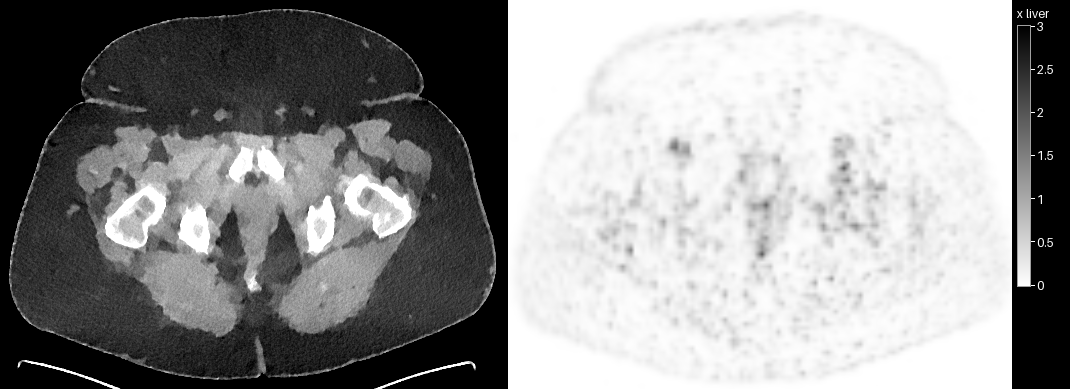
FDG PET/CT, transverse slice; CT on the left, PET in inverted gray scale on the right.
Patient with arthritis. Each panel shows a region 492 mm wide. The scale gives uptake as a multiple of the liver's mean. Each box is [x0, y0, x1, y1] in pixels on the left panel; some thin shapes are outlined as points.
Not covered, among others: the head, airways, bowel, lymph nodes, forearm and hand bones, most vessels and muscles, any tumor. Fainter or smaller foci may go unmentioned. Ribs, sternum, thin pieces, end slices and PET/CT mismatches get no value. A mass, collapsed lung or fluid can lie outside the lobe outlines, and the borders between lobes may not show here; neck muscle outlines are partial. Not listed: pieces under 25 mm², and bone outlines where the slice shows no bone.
Pelvis.
The left gluteus maximus is at [281, 242, 392, 329], about 0.2 x liver. Right gluteus maximus, [115, 253, 234, 331], about 0.2 x liver. The left iliopsoas muscle is at [346, 153, 369, 172], about 0.2 x liver. Right iliopsoas muscle [141, 164, 163, 181]: about 0.1 x liver. Left ischium, [308, 206, 335, 252], about 0.4 x liver. The left pubis is at [257, 146, 283, 182], about 0.5 x liver. The right ischium is at [178, 210, 207, 252], about 0.3 x liver. The right pubis is at [228, 147, 252, 182], about 0.6 x liver. The left femur is at [347, 175, 413, 236], about 0.3 x liver. Right femur [105, 186, 164, 248]: about 0.3 x liver.